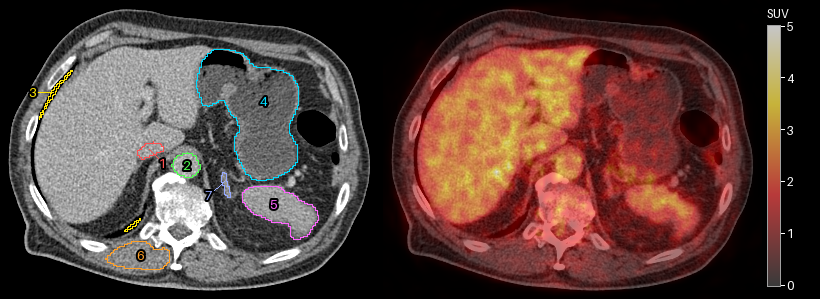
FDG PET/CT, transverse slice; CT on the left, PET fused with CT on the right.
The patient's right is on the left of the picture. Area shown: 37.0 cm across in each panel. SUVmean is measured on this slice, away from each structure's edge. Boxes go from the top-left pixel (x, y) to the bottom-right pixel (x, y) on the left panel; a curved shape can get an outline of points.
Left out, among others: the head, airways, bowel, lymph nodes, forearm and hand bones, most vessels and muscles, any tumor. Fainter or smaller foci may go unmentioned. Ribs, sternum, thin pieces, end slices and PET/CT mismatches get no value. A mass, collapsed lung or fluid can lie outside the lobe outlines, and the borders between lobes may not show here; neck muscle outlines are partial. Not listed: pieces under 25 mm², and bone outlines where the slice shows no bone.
The slice passes through the abdomen.
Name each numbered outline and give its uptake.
1: inferior vena cava, SUVmean 2.9
2: aorta, SUVmean 2.5
3: right lower lobe
4: stomach, SUVmean 1.1
5: spleen, SUVmean 2.4
6: right deep back muscles, SUVmean 0.9
7: left adrenal gland
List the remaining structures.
Liver: (34, 46) to (212, 222); SUVmean 2.6
Portal and splenic vein: (139, 87) to (155, 119) and (287, 176) to (295, 186)
Left deep back muscles: (182, 249) to (252, 279); SUVmean 0.8
Vertebrae (parts of two levels): (154, 173) to (176, 183) and (153, 184) to (210, 257) and (171, 263) to (180, 269); SUVmean 1.9
Right ribs: (48, 73) to (58, 88) and (27, 116) to (36, 140) and (30, 186) to (50, 217) and (140, 222) to (155, 238) and (82, 241) to (106, 251)
Left ribs: (339, 126) to (346, 151) and (336, 184) to (347, 214) and (207, 234) to (225, 248) and (262, 250) to (297, 263)